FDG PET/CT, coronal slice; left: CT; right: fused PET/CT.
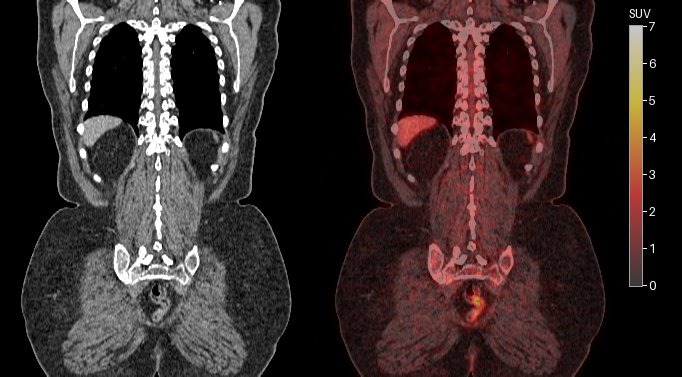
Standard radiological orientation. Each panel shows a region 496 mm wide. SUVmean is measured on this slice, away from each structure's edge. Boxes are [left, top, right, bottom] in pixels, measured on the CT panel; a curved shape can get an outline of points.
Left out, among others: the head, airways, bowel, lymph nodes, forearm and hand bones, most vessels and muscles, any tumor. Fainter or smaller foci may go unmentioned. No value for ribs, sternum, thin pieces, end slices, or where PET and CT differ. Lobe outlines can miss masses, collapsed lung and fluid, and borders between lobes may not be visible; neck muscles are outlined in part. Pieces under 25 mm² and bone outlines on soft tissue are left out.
The plane lies in the back part of the trunk.
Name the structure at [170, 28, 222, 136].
Left lower lobe, SUVmean 0.6, well below the liver.
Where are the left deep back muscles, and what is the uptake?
At [161, 146, 199, 258] and [159, 0, 177, 23]; SUVmean 0.9.
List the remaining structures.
Right scapula: outline 67,0 76,0 81,16 85,19 103,17 103,20 86,22 76,38 73,54 72,76 74,87 72,91 70,89 72,58 77,30 81,23; SUVmean 1.0
Right gluteus maximus: [67, 248, 139, 372]; SUVmean 0.7
Vertebrae (parts of 17 levels): [153, 8, 158, 14] and [151, 19, 159, 25] and [137, 21, 174, 35] and [145, 36, 152, 42] and [159, 36, 167, 44] and [160, 47, 164, 57] and [147, 49, 150, 57] and [159, 60, 165, 72] and [146, 62, 152, 74] and [159, 73, 166, 85] and [146, 75, 153, 85] and [148, 88, 153, 97] and [160, 88, 165, 97] and [147, 101, 152, 110] and [162, 101, 167, 110] and [145, 113, 155, 132] and [159, 113, 170, 134] and [145, 135, 172, 153] and [145, 148, 149, 155] and [166, 148, 169, 155] and [155, 158, 159, 170] and [156, 176, 158, 190] and [153, 195, 161, 209] and [155, 212, 161, 224] and [156, 225, 161, 237] and [153, 242, 161, 250] and [143, 248, 144, 252]; SUVmean 1.4
Right lower lobe: [85, 47, 141, 130]; SUVmean 0.6, well below the liver
Sacrum: [129, 253, 188, 284] and [162, 255, 172, 263]; SUVmean 1.8
Left ilium: [185, 246, 198, 273]; SUVmean 1.5
Left ribs: [175, 23, 185, 29] and [198, 23, 210, 31] and [168, 34, 174, 40] and [210, 36, 216, 44] and [166, 45, 170, 53] and [214, 47, 220, 55] and [166, 58, 168, 67] and [217, 60, 223, 68] and [166, 69, 169, 80] and [219, 75, 224, 85] and [167, 84, 171, 93] and [221, 94, 225, 104] and [168, 98, 174, 108] and [223, 116, 227, 125] and [170, 116, 177, 125] and [175, 137, 180, 145] and [222, 143, 227, 151] and [212, 165, 217, 170]
Right deep back muscles: [117, 158, 154, 252] and [134, 0, 152, 23]; SUVmean 0.9
Left scapula: outline 235,0 242,0 230,23 238,49 238,89 236,91 234,89 234,81 237,76 236,43 231,37 228,24 222,22 230,16 and [209, 17, 218, 22]
Right ribs: [127, 21, 137, 27] and [99, 24, 111, 33] and [139, 34, 142, 40] and [93, 38, 100, 46] and [142, 47, 145, 53] and [88, 51, 94, 59] and [143, 56, 146, 67] and [85, 66, 91, 76] and [143, 71, 146, 80] and [85, 83, 89, 91] and [143, 83, 147, 93] and [82, 99, 86, 110] and [141, 99, 146, 108] and [139, 116, 143, 123] and [77, 124, 83, 132] and [138, 135, 143, 143] and [80, 148, 84, 157] and [94, 174, 100, 181]
Right upper lobe: [99, 24, 138, 50]; SUVmean 0.6, well below the liver
Right ilium: [114, 244, 128, 282]; SUVmean 1.7
Left upper lobe: [183, 24, 201, 35]
Left gluteus maximus: [173, 253, 241, 370]; SUVmean 0.7
Liver: [83, 116, 120, 145]; SUVmean 2.5